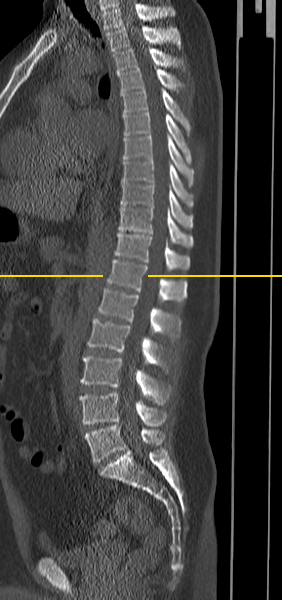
The yellow line on this side view shows where the following axial slice lies.
Level: T12.
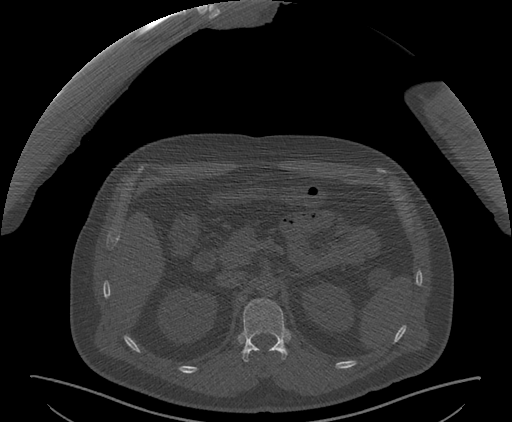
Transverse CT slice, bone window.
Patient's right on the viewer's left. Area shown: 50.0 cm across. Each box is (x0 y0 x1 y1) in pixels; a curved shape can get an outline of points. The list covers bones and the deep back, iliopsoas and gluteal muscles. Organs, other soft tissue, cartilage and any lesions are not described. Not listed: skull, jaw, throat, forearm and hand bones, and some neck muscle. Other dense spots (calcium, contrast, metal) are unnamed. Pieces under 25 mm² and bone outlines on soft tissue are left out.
On this slice:
T12: (241 298 288 360)
Left rib 9: (417 269 422 283)
Left rib 10: (394 324 405 340)
Left rib 11: (337 360 356 367)
Right rib 8: (107 232 117 243)
Right rib 9: (103 280 110 297)
Right rib 10: (124 335 139 351)
Right rib 11: (178 366 196 371)
Left paraspinal muscles: (271 354 337 390)
Right paraspinal muscles: (191 355 259 391)